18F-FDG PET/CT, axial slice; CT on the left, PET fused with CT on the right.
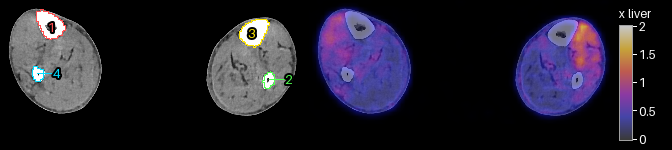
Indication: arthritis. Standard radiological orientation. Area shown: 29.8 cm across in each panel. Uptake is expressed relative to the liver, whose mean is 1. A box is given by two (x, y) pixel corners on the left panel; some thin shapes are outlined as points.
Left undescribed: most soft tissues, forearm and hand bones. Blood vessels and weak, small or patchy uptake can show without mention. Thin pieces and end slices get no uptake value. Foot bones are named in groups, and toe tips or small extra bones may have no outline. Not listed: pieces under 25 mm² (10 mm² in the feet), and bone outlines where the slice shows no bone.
The slice passes through the lower legs.
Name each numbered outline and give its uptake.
1: right tibia, about 0.1 x liver
2: left fibula
3: left tibia, about 0.1 x liver
4: right fibula
Focal uptake in the left lower leg, next to the left tibia, at (263, 21)-(290, 68): up to 1.6 x liver. Blood vessels and other physiologic uptake can look like this, as can disease.